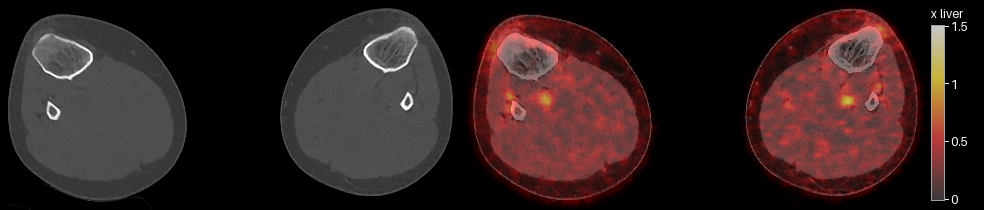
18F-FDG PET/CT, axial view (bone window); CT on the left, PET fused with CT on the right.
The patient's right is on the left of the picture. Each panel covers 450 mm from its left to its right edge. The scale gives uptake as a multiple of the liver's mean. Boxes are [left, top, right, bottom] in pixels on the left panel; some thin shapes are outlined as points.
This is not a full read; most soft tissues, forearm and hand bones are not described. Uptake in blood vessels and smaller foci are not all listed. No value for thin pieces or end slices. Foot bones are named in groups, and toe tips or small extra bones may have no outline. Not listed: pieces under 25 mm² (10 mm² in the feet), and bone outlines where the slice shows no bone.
The slice passes through the lower legs.
Left fibula at [400, 92, 413, 110]. Right fibula at [46, 101, 61, 120]. Left tibia, [363, 25, 417, 73], about 0.1 x liver. Right tibia [31, 32, 93, 79]: about 0.1 x liver.